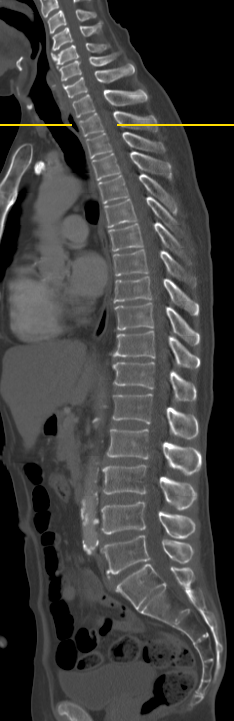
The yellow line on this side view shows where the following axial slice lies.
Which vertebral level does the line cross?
The slice is at T2.
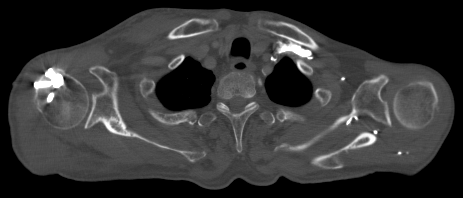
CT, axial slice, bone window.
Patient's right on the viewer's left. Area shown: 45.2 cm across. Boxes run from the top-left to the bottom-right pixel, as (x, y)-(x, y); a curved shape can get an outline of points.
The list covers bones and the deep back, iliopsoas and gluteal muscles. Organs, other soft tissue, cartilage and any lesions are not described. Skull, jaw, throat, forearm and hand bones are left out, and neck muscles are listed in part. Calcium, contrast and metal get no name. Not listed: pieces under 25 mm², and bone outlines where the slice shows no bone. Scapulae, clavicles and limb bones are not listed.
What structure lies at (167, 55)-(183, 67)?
Right 1st rib.
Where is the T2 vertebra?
At (217, 71)-(256, 98) and outline (254, 105) (257, 105) (257, 109) (243, 124) (240, 136) (242, 150) (238, 152) (232, 122) (220, 110) (237, 115).
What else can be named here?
Left 1st rib: (297, 55)-(313, 74)
Left 2nd rib: (315, 88)-(331, 104)
Right 2nd rib: (140, 78)-(154, 97)
Right deep back muscles: (201, 119)-(231, 152)
Left 3rd rib: (276, 108)-(303, 121)
Right 3rd rib: (149, 110)-(197, 124)
Part of T3: (198, 111)-(216, 126) and (260, 111)-(274, 124) and (217, 102)-(228, 110) and (246, 102)-(254, 107)
Left deep back muscles: (246, 119)-(271, 147)